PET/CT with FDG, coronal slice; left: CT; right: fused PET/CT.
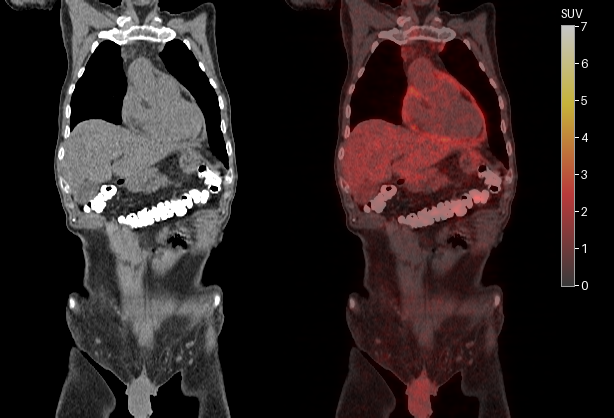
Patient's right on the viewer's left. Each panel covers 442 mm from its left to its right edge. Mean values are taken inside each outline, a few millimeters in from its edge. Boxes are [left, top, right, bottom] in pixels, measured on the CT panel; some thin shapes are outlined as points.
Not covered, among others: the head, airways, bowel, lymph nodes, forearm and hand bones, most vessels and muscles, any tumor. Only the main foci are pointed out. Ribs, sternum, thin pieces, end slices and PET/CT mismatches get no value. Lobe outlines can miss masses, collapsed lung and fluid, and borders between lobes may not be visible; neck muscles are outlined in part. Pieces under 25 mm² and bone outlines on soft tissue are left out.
The plane lies in the front part of the trunk.
Outlined structures:
Gallbladder: [77, 180, 98, 203]; SUVmean 1.4, below the liver
Liver: [63, 120, 180, 200]; SUVmean 1.7
Left lower lobe: [212, 144, 227, 166]
Right lower lobe: [71, 116, 88, 128]
Right middle lobe: [71, 86, 125, 125]; SUVmean 0.4, well below the liver
Left upper lobe: outline 169,41 181,41 185,45 185,48 192,54 217,97 218,119 220,120 218,128 220,129 223,143 215,149 211,149 207,126 205,125 205,116 195,97 185,85 169,72 160,57 160,52; SUVmean 0.4, well below the liver
Right upper lobe: [75, 41, 126, 89]; SUVmean 0.3, well below the liver
Pancreas: [144, 174, 167, 190]
Stomach: [124, 169, 157, 190] and [179, 148, 199, 173]; SUVmean 1.4, below the liver
Myocardium: [162, 99, 204, 138]; SUVmean 1.0, below the liver
Right atrium: [121, 88, 145, 126]; SUVmean 1.6, similar to the liver
Left ventricle: [175, 107, 200, 134]; SUVmean 1.1, below the liver
Right ventricle: [141, 90, 181, 138]; SUVmean 1.3, below the liver
Aorta: [130, 60, 156, 100]; SUVmean 1.3, below the liver
Pulmonary artery: [158, 75, 178, 89]; SUVmean 1.6, similar to the liver
Left ilium: [215, 296, 218, 305]
Right ilium: [69, 300, 72, 305]
Right clavicle: [117, 17, 129, 27]
Sternum: [124, 26, 159, 42]
Right ribs: [99, 28, 125, 44] and [91, 41, 96, 51] and [78, 67, 84, 78] and [68, 84, 74, 93] and [66, 107, 70, 117] and [65, 126, 68, 138] and [58, 148, 63, 158] and [61, 178, 67, 190]
Left ribs: [158, 26, 174, 42] and [183, 39, 188, 50] and [199, 62, 204, 70] and [209, 79, 215, 87] and [218, 97, 222, 108] and [221, 120, 224, 132] and [226, 142, 230, 155] and [226, 169, 231, 183]